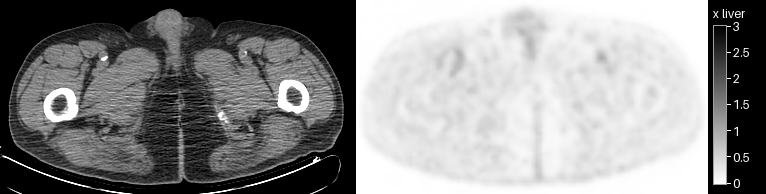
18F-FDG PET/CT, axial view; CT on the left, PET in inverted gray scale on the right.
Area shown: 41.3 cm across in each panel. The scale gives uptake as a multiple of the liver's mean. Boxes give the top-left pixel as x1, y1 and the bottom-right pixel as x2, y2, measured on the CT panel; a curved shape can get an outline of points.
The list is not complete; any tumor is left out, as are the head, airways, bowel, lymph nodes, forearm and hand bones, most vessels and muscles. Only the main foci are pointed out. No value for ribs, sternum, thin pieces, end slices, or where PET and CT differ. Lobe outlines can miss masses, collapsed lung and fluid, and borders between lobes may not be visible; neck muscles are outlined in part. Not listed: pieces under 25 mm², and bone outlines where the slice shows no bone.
The slice passes through the pelvis.
| Structure | Location | Uptake |
|---|---|---|
| left gluteus maximus | x1=212 y1=120 x2=300 y2=169 | mean uptake 0.3 times the liver's |
| right gluteus maximus | x1=52 y1=131 x2=150 y2=171 | mean uptake 0.3 times the liver's |
| left inferior pubic (ischiopubic) ramus and ischium | x1=218 y1=111 x2=227 y2=123 | - |
| left femur | x1=277 y1=79 x2=309 y2=113 | mean uptake 0.3 times the liver's |
| right femur | x1=43 y1=87 x2=78 y2=122 | mean uptake 0.3 times the liver's |